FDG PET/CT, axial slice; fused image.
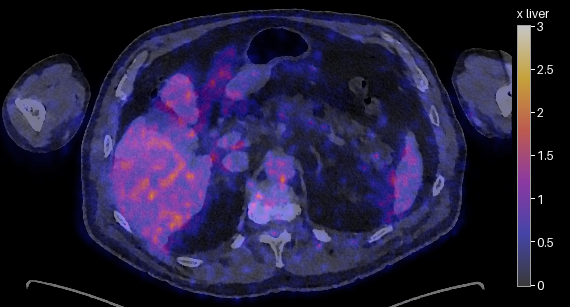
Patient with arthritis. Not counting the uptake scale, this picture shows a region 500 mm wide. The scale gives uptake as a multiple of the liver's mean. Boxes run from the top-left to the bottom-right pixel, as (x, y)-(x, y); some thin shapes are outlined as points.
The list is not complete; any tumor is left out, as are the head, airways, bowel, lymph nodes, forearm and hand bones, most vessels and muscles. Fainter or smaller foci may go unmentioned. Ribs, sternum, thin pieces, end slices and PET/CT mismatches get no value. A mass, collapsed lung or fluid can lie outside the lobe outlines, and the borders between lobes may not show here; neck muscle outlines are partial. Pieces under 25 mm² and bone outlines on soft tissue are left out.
Abdomen.
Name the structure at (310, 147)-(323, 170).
Left adrenal gland.
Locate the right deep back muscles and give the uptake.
At (200, 248)-(273, 281); mean uptake 0.3 times the liver's.
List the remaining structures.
Portal and splenic vein: (218, 130)-(241, 147) and (310, 125)-(344, 144); mean uptake 0.6 times the liver's
Right adrenal gland: (219, 176)-(228, 181)
Aorta: (264, 151)-(294, 179); mean uptake 0.9 times the liver's
Spleen: (394, 133)-(423, 212); mean uptake 0.8 times the liver's
Gallbladder: (144, 108)-(198, 147); mean uptake 0.8 times the liver's
Left ribs: (417, 71)-(428, 91) and (431, 106)-(439, 127) and (432, 177)-(442, 197) and (368, 226)-(391, 242) and (311, 229)-(328, 241)
Left humerus: (496, 81)-(511, 115); mean uptake 0.2 times the liver's
Inferior vena cava: (222, 151)-(248, 172); mean uptake 0.7 times the liver's
Left deep back muscles: (284, 237)-(359, 273); mean uptake 0.2 times the liver's
Stomach: (222, 27)-(309, 101); mean uptake 0.3 times the liver's
Vertebra: (249, 200)-(300, 224) and outline (283, 232) (288, 232) (290, 239) (282, 245) (280, 251) (282, 265) (277, 267) (274, 249) (268, 242) (261, 241) (261, 235) (277, 238)
Pancreas: outline (282, 93) (300, 94) (305, 99) (334, 105) (377, 134) (390, 148) (390, 161) (376, 164) (372, 159) (364, 158) (355, 145) (332, 126) (298, 116) (277, 113) (265, 116) (259, 112) (262, 102); mean uptake 0.3 times the liver's
Right humerus: (15, 96)-(45, 130); mean uptake 0.2 times the liver's
Liver: (112, 116)-(211, 245) and (166, 76)-(195, 119); mean uptake on this slice 1.1 times the whole liver's mean
Right ribs: (115, 78)-(125, 99) and (104, 137)-(111, 157) and (114, 212)-(133, 233) and (232, 237)-(241, 247) and (178, 258)-(202, 267)